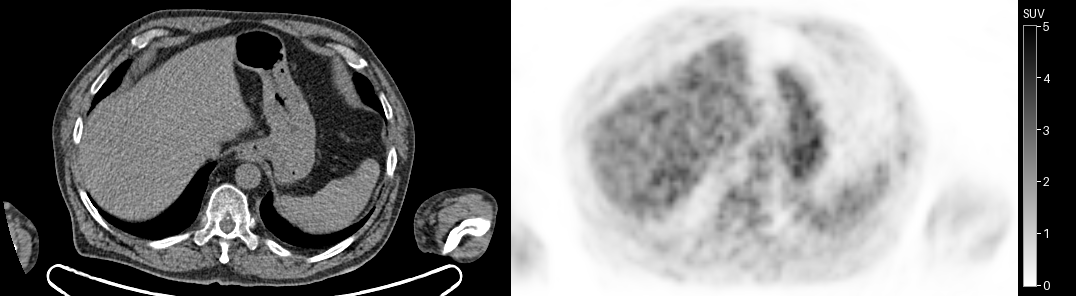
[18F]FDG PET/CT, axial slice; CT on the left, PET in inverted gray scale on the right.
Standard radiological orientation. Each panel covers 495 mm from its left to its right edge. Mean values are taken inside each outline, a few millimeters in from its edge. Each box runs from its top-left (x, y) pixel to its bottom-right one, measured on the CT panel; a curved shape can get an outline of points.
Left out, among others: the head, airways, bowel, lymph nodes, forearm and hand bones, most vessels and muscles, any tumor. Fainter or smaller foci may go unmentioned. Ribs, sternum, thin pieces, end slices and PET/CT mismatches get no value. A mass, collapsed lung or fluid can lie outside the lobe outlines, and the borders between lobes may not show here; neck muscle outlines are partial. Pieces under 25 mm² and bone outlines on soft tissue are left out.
Lower chest and upper abdomen.
| Structure | Location | Uptake |
|---|---|---|
| liver | (80, 35) to (251, 221) | SUVmean about 2.2 |
| left lower lobe | outline (268, 194) (269, 204) (279, 216) (280, 223) (293, 228) (296, 235) (301, 234) (305, 245) (312, 236) (321, 243) (326, 240) (327, 244) (304, 247) (275, 235) (261, 216) (261, 202) and (334, 217) to (368, 242) | - |
| right lower lobe | outline (198, 173) (207, 177) (207, 185) (190, 224) (162, 238) (144, 238) (125, 231) (137, 223) (151, 224) (162, 216) (181, 198) and (100, 211) to (122, 227) | SUVmean about 0.6 |
| right middle lobe | outline (120, 66) (122, 66) (123, 70) (119, 82) (105, 95) (95, 99) (101, 86) (111, 78) (111, 75) | - |
| left upper lobe | (355, 75) to (382, 110) | - |
| spleen | (280, 159) to (379, 233) | SUVmean about 1.8 |
| stomach | (234, 29) to (314, 184) | SUVmean about 2.0; in or next to it: peak SUV 4.2 in this picture |
| aorta | (235, 163) to (260, 188) | SUVmean about 2.0 |
| inferior vena cava | (197, 145) to (213, 158) | - |
| left deep back muscles | (231, 243) to (288, 275) | SUVmean about 1.0 |
| right deep back muscles | (152, 242) to (219, 265) | SUVmean about 1.0 |
| left humerus | (443, 218) to (489, 252) | SUVmean about 0.3 |
| vertebrae (parts of two levels) | (194, 185) to (256, 248) and (220, 243) to (228, 262) | SUVmean about 2.0 |
| right ribs | (92, 69) to (108, 91) and (74, 117) to (82, 142) and (80, 191) to (106, 227) and (149, 234) to (188, 247) | - |
| left ribs | (380, 92) to (391, 118) and (388, 148) to (396, 173) and (311, 237) to (353, 261) and (266, 241) to (290, 255) | - |